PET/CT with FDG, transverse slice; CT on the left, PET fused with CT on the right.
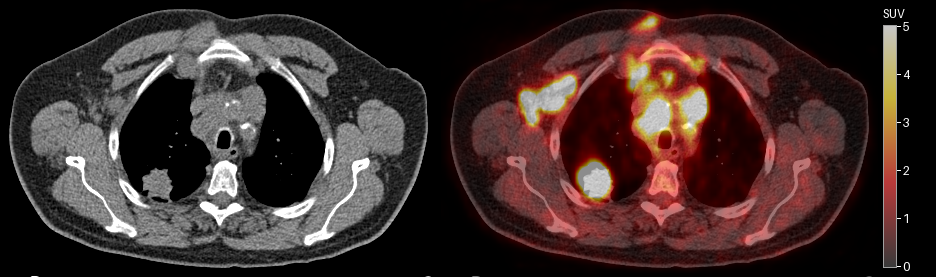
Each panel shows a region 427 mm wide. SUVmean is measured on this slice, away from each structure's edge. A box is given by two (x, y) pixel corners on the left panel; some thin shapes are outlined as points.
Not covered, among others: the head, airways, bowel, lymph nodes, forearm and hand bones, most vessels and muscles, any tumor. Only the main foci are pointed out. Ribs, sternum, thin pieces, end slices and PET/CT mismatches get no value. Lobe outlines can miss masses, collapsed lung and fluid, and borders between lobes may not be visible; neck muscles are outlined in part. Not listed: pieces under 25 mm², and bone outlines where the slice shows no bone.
Thoracic level.
[{"structure": "left upper lobe", "location": "(243, 76)-(324, 205)", "uptake": "SUVmean about 0.6"}, {"structure": "right upper lobe", "location": "(120, 76)-(208, 199)", "uptake": "SUVmean about 0.7"}, {"structure": "left deep back muscles", "location": "(225, 213)-(260, 236)", "uptake": "SUVmean about 0.8"}, {"structure": "right deep back muscles", "location": "(175, 211)-(214, 235)", "uptake": "SUVmean about 0.8"}, {"structure": "left scapula", "location": "outline (364, 158) (368, 164) (356, 174) (352, 194) (337, 207) (328, 223) (333, 233) (306, 243) (305, 236) (319, 230) (334, 207) (349, 193) (353, 185) (352, 164)"}, {"structure": "right scapula", "location": "outline (69, 156) (83, 158) (86, 182) (119, 219) (134, 227) (135, 234) (123, 230) (111, 231) (105, 227) (111, 221) (107, 208) (86, 187) (80, 170) (66, 161)", "uptake": "SUVmean about 1.0"}, {"structure": "sternum", "location": "(198, 41)-(249, 63)"}, {"structure": "vertebra", "location": "(208, 163)-(237, 196) and outline (203, 202) (213, 205) (217, 210) (225, 210) (232, 203) (242, 206) (242, 209) (229, 213) (218, 224) (217, 219) (201, 207)", "uptake": "SUVmean about 2.0"}, {"structure": "right ribs", "location": "(137, 59)-(169, 98) and (109, 133)-(117, 159) and (120, 180)-(148, 207)"}, {"structure": "left ribs", "location": "outline (277, 61) (287, 69) (300, 87) (304, 89) (310, 105) (308, 107) (295, 86) (284, 75) (275, 70) (274, 67) and (325, 139)-(333, 173) and (272, 199)-(313, 218)"}]
There is a focus of increased uptake in the right lung field, in or next to the right upper lobe (peak over SUV 5, where the scale ends), at (136, 160)-(169, 199). An area of increased uptake lies in the chest, right of the midline, covering (78, 75)-(135, 125); peak over SUV 5, where the scale ends. There is a focus of increased uptake in the chest, near the midline (peak over SUV 5, where the scale ends), at (195, 96)-(230, 138). Focal uptake in the chest, left of the midline, next to the left upper lobe, at (238, 89)-(266, 131): peak over SUV 5, where the scale ends. A focus of increased uptake lies in the chest, right of the midline, next to the right upper lobe, at (187, 61)-(214, 93); peak over SUV 5, where the scale ends. Focal uptake in the chest, near the midline, at (202, 17)-(215, 26): peak SUV 4.9 in this picture.